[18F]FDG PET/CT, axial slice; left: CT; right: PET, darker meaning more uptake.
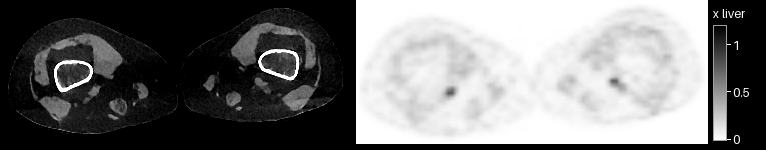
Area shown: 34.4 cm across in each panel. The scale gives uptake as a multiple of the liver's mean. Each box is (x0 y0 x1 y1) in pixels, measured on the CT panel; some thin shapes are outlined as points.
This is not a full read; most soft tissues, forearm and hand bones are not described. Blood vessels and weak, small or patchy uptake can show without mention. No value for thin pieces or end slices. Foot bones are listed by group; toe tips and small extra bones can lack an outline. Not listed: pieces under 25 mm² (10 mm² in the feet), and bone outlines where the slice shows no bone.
Thigh level.
| Structure | Location | Uptake |
|---|---|---|
| left femur | (259 49 299 79) | mean uptake 0.1 times the liver's |
| right femur | (54 60 92 91) | mean uptake 0.1 times the liver's |